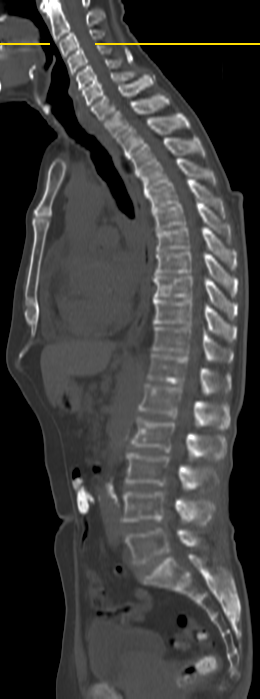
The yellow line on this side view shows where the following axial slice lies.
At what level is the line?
The line runs through the body of C3.
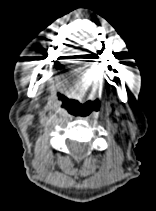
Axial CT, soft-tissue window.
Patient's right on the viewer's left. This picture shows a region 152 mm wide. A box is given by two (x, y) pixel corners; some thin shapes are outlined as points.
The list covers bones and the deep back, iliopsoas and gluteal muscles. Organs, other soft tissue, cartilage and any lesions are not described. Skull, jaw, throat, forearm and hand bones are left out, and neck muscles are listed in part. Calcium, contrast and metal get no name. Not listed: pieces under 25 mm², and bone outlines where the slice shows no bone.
Structures:
C3: (50, 120)-(106, 151) and (93, 138)-(106, 150)